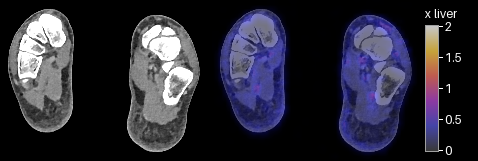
PET/CT with FDG, axial slice; CT on the left, PET fused with CT on the right.
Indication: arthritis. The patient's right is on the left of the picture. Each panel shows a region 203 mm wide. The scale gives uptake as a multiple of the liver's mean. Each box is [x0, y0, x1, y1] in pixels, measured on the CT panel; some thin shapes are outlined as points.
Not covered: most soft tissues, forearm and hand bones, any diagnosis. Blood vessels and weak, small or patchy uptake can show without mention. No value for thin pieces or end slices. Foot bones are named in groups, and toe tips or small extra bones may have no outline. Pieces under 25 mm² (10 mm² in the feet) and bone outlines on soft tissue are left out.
The slice passes through the ankles or feet.
[{"structure": "left tarsal bones", "location": "[141, 23, 192, 105]", "uptake": "mean uptake 0.1 times the liver's"}, {"structure": "right tarsal bones", "location": "[18, 13, 65, 81]", "uptake": "mean uptake 0.1 times the liver's"}]